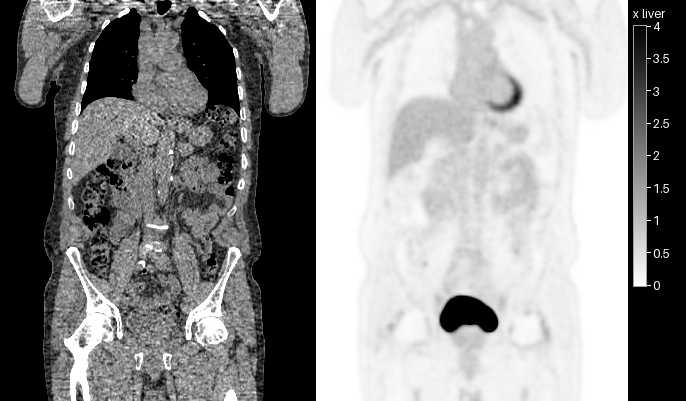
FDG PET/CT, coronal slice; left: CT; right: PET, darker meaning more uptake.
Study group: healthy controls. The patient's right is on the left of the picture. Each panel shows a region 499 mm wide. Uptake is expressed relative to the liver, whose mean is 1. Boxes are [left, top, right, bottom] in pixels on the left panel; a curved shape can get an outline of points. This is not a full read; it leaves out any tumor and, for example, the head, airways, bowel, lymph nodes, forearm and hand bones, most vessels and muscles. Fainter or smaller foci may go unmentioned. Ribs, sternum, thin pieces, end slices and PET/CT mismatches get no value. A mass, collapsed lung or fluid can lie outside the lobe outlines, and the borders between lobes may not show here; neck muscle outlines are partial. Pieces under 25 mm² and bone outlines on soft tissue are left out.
The plane lies in the middle of the trunk.
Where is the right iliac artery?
At [134, 261, 144, 271] and [122, 294, 126, 298].
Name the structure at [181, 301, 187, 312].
Left external iliac vein.
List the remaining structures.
Portal or splenic vein: [124, 136, 144, 150]
Liver: [72, 100, 163, 186]; mean uptake on this slice 1.0 times the whole liver's mean
Left gluteus minimus: [224, 277, 239, 330]; about 0.2 x liver
Vertebrae (parts of two levels): [147, 225, 167, 227] and [146, 246, 151, 248]
Right common iliac vein: [139, 249, 147, 258]
Right iliac bone and acetabulum: outline 72,246 78,250 79,264 87,279 118,310 121,323 120,339 117,337 117,329 114,322 108,321 106,318 89,317 87,315 87,297 82,282 66,254 66,250; about 0.3 x liver
Left humerus: [257, 0, 283, 19]; about 0.2 x liver
Stomach with its contents: [177, 123, 211, 147]; about 0.8 x liver
Left iliac artery: [183, 297, 185, 300]
Left atrium: [165, 79, 181, 100]
Pulmonary artery: [158, 51, 181, 68]; about 0.9 x liver
Pancreas: [180, 143, 193, 157]; about 0.7 x liver
Left femur: [195, 318, 226, 344] and [223, 388, 236, 400]; about 0.1 x liver
Right gluteus minimus: outline 73,272 81,282 84,300 78,317 65,328 74,309 76,299; about 0.3 x liver
Left ischiopubic ramus: [162, 353, 170, 369]
Left iliac bone and acetabulum: outline 232,246 239,250 239,255 223,287 219,304 220,315 217,318 204,318 198,324 192,325 190,339 185,339 185,323 188,320 188,315 194,307 204,302 225,273 228,250; about 0.3 x liver
Heart muscle: outline 186,79 195,79 201,83 206,89 207,100 203,107 196,112 181,115 180,113 172,112 169,107 169,101 176,108 187,110 194,107 202,97 200,89 191,82 185,81; about 1.8 x liver
Bladder: [126, 309, 175, 333]; peak above the display maximum of 4 x liver
Right gluteus medius: [51, 261, 73, 336]; about 0.3 x liver
Right atrium: [133, 75, 163, 109]; about 0.9 x liver
IVC: [138, 154, 153, 221] and [145, 231, 151, 239]; about 0.7 x liver
Right ribs: [118, 9, 128, 17] and [102, 20, 109, 28] and [89, 42, 93, 50] and [84, 63, 88, 71] and [82, 82, 85, 93] and [76, 102, 79, 115] and [72, 120, 76, 134] and [68, 142, 73, 154] and [66, 168, 71, 178] and [68, 198, 73, 208]
Right femur: [63, 313, 112, 400]; about 0.2 x liver
Upper lobe of the left lung: [182, 10, 237, 100]; about 0.2 x liver
Right ischiopubic ramus: [134, 353, 142, 369]
Left iliac vein: [149, 250, 165, 270]; about 0.7 x liver
Gallbladder: [112, 146, 123, 160]; about 0.3 x liver
Upper lobe of the right lung: [89, 10, 139, 69]; about 0.1 x liver
Aorta: [157, 136, 172, 202] and [149, 34, 179, 62]; about 0.8 x liver
Lower lobe of the left lung: [207, 95, 239, 115]
Right humerus: [41, 0, 73, 21]; about 0.2 x liver
Lower lobe of the right lung: outline 98,91 118,91 131,97 132,100 104,97 103,99 91,101 80,112 84,95 94,94
Left iliopsoas muscle: [174, 233, 225, 306] and [213, 350, 226, 369]; about 0.3 x liver
Left common iliac artery: [161, 253, 170, 264]
Left ventricle: [171, 82, 201, 109]; about 1.3 x liver
Left gluteus medius: [232, 262, 251, 325]; about 0.3 x liver
Left ribs: [199, 12, 209, 21] and [218, 26, 225, 34] and [232, 48, 237, 58] and [236, 67, 240, 78] and [237, 86, 242, 99] and [240, 108, 243, 119] and [241, 127, 246, 141] and [242, 154, 246, 167] and [238, 179, 243, 188] and [228, 206, 235, 214]
Middle lobe of the right lung: [84, 67, 137, 96]; about 0.2 x liver
Right iliopsoas muscle: outline 133,233 137,237 137,248 135,249 132,271 121,290 117,302 113,303 94,286 84,273 83,268 84,266 96,277 107,280 110,277 110,269 112,268 116,250 122,241 128,239 and [89, 359, 92, 363]; about 0.2 x liver
Right external iliac vein: [121, 299, 128, 308]
On PET there is increased uptake at [123, 296, 181, 331], in or next to the bladder (peak above the display maximum of 4 x liver). The bladder's uptake reaches beyond its CT outline.